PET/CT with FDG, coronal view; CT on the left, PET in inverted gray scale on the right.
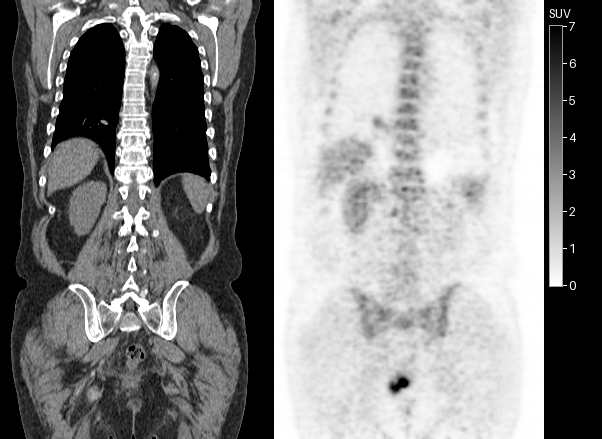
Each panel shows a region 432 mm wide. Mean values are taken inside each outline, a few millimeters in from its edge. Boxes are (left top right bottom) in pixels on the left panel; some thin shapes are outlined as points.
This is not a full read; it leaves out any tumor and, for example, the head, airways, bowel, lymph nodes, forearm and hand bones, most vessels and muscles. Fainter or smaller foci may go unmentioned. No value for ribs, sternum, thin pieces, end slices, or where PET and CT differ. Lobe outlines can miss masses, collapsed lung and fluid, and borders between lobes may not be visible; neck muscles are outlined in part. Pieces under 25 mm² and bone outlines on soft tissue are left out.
The plane lies in the back part of the trunk.
[{"structure": "right kidney", "location": "(69 180 106 234)", "uptake": "SUVmean about 2.6, above the liver"}, {"structure": "liver", "location": "(48 139 99 192)", "uptake": "SUVmean about 2.2"}, {"structure": "left lower lobe", "location": "(152 53 209 185)", "uptake": "SUVmean about 0.5, well below the liver"}, {"structure": "right lower lobe", "location": "(52 68 123 173)", "uptake": "SUVmean about 0.6 away from the focus, well below the liver"}, {"structure": "left upper lobe", "location": "(154 24 199 63)", "uptake": "SUVmean about 0.6, well below the liver"}, {"structure": "right upper lobe", "location": "(66 24 123 74)", "uptake": "SUVmean about 0.6, well below the liver"}, {"structure": "spleen", "location": "(182 174 209 213)", "uptake": "SUVmean about 2.2, similar to the liver"}, {"structure": "aorta", "location": "(149 66 159 89)"}, {"structure": "left deep back muscles", "location": "(137 238 167 290) and (141 0 153 10)", "uptake": "SUVmean about 1.0"}, {"structure": "right deep back muscles", "location": "(99 233 126 292) and (112 0 126 8)", "uptake": "SUVmean about 1.2"}, {"structure": "left gluteus maximus", "location": "(191 338 235 438)", "uptake": "SUVmean about 0.8"}, {"structure": "right gluteus maximus", "location": "(25 328 68 438)", "uptake": "SUVmean about 0.8"}, {"structure": "left gluteus medius", "location": "(177 285 228 352)", "uptake": "SUVmean about 1.0"}, {"structure": "right gluteus medius", "location": "(43 289 85 342)", "uptake": "SUVmean about 1.0"}, {"structure": "left ilium", "location": "(160 280 187 339)", "uptake": "SUVmean about 2.8"}, {"structure": "right ilium", "location": "(69 283 101 340)", "uptake": "SUVmean about 2.7"}, {"structure": "sacrum", "location": "(97 300 120 335) and (138 302 161 333) and (119 313 138 331)", "uptake": "SUVmean about 2.7"}, {"structure": "left clavicle", "location": "(187 0 200 5)"}, {"structure": "right clavicle", "location": "(72 0 84 3)"}, {"structure": "left humerus", "location": "(226 0 232 3)"}, {"structure": "left scapula", "location": "outline 198,15 215,15 217,19 217,25 215,28 215,40 216,41 216,46 217,47 217,70 216,71 216,80 215,81 215,83 213,83 212,82 213,80 213,77 215,74 215,68 216,67 216,47 215,46 215,38 210,28 209,27 207,27 206,25 204,25 203,23 201,23 199,22 198,20", "uptake": "SUVmean about 1.9"}, {"structure": "right scapula", "location": "outline 56,4 60,4 62,8 70,9 71,11 78,6 78,14 61,23 54,34 49,62 50,87 48,87 48,62 53,37 52,17 54,9 52,6", "uptake": "SUVmean about 2.1"}, {"structure": "vertebrae (parts of 19 levels)", "location": "(130 0 137 5) and (110 4 115 8) and (123 8 144 18) and (140 13 157 27) and (116 17 130 27) and (140 26 146 44) and (127 28 136 44) and (128 43 148 57) and (126 58 146 72) and (124 73 144 87) and (123 86 144 100) and (121 103 146 115) and (121 118 146 130) and (121 133 145 147) and (121 148 146 164) and (121 167 146 181) and (119 186 126 198) and (139 186 146 198) and (112 206 148 234) and (119 227 122 235) and (142 227 146 234) and (153 231 157 235) and (127 236 136 250) and (128 257 134 271) and (123 276 136 288) and (114 293 144 305)", "uptake": "SUVmean about 2.9"}, {"structure": "right ribs", "location": "outline 104,17 114,17 114,20 113,22 95,23 94,25 90,25 89,27 83,29 88,21 95,21 96,19 103,19 and (120 30 126 37) and (69 38 77 46) and (125 41 128 50) and (63 51 68 59) and (60 64 65 72) and (55 77 62 85) and (55 92 61 100) and (51 107 58 117) and (48 124 54 134) and (118 131 120 138) and (44 146 49 157) and (116 146 120 155) and (115 167 119 177) and (40 174 44 185) and (49 204 54 213)"}, {"structure": "left ribs", "location": "(159 13 179 20) and (149 26 156 33) and (188 30 196 38) and (149 41 151 50) and (198 47 204 55) and (200 60 207 68) and (204 75 209 85) and (204 92 209 104) and (205 109 210 121) and (206 128 212 138) and (146 128 148 138) and (146 146 149 155) and (208 148 214 158) and (147 169 151 177) and (210 173 215 183) and (207 203 210 211)"}]
There is a focus of increased uptake in the right lower lobe (peak SUV 3.4 in this picture), at (101 120 104 123).
There is increased uptake outside the named organs at (115 377 134 393) (peak over SUV 7, where the scale ends).